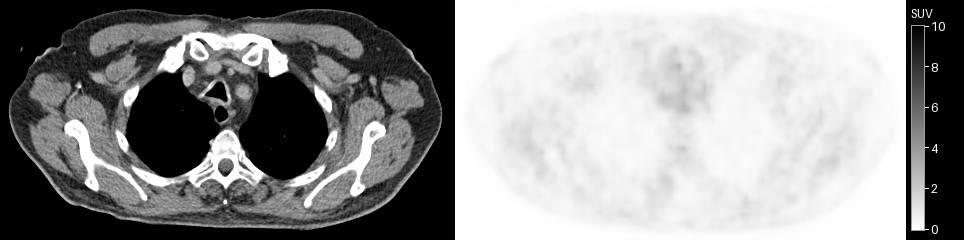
FDG PET/CT, transverse slice; CT on the left, PET in inverted gray scale on the right.
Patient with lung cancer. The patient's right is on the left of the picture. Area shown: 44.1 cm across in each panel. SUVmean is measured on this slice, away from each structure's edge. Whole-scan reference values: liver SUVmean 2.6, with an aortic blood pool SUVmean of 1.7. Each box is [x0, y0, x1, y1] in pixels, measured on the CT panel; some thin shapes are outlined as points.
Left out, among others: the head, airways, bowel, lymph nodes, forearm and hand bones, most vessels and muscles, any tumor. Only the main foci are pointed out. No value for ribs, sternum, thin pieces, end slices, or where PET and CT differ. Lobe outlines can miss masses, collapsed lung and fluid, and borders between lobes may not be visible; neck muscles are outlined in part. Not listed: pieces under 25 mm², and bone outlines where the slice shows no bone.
Chest.
[{"structure": "left upper lobe", "location": "[241, 75, 326, 177]", "uptake": "SUVmean about 0.3, well below the liver"}, {"structure": "right upper lobe", "location": "[127, 74, 218, 176]", "uptake": "SUVmean about 0.3, well below the liver"}, {"structure": "left deep back muscles", "location": "[230, 181, 263, 202]", "uptake": "SUVmean about 0.5"}, {"structure": "right deep back muscles", "location": "[187, 180, 221, 203]", "uptake": "SUVmean about 1.1"}, {"structure": "left clavicle", "location": "[242, 45, 263, 65]", "uptake": "SUVmean about 0.8"}, {"structure": "right clavicle", "location": "[189, 40, 207, 59]", "uptake": "SUVmean about 0.7"}, {"structure": "left scapula", "location": "outline 372,121 382,124 385,132 371,145 370,159 360,176 363,189 355,195 351,193 355,174 349,170 325,184 307,205 308,197 319,183 357,156 363,132", "uptake": "SUVmean about 0.9"}, {"structure": "right scapula", "location": "outline 74,118 84,125 97,157 128,173 146,195 145,200 123,176 101,165 94,170 97,189 86,184 88,173 80,157 79,143 64,129 65,124", "uptake": "SUVmean about 1.1"}, {"structure": "sternum", "location": "[199, 33, 256, 49]"}, {"structure": "vertebrae (parts of two levels)", "location": "[211, 131, 239, 151] and outline 216,155 236,155 239,167 252,172 258,182 253,185 242,177 236,177 225,187 208,177 196,187 193,185 191,182 196,175 213,167", "uptake": "SUVmean about 0.9"}, {"structure": "right ribs", "location": "[158, 43, 184, 71] and [124, 87, 137, 105] and [118, 132, 127, 151] and outline 209,154 211,161 205,169 191,178 185,176 180,182 166,185 148,182 133,168 156,177 180,180 181,175 196,168"}, {"structure": "left ribs", "location": "[267, 41, 289, 76] and [315, 89, 331, 111] and [326, 132, 335, 150] and [240, 151, 263, 177] and [289, 166, 323, 185]"}]